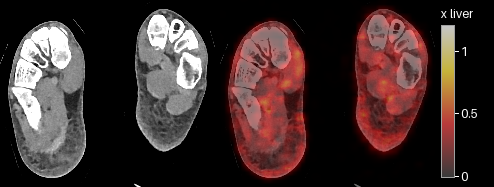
[18F]FDG PET/CT, transverse slice; left: CT; right: fused PET/CT.
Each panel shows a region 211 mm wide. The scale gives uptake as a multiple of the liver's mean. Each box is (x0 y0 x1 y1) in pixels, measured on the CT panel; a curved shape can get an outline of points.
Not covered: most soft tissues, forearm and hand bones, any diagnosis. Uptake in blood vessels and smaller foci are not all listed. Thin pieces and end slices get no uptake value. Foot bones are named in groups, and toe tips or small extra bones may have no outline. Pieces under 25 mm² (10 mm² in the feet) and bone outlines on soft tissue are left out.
The slice passes through the ankles or feet.
Structures:
- Left metatarsal bones: (148 14 199 55); mean uptake 0.1 times the liver's
- Left tarsal bones: (177 53 201 89) and (154 47 161 50); mean uptake 0.1 times the liver's
- Right tarsal bones: (13 25 70 138) and (50 142 59 150); mean uptake 0.1 times the liver's